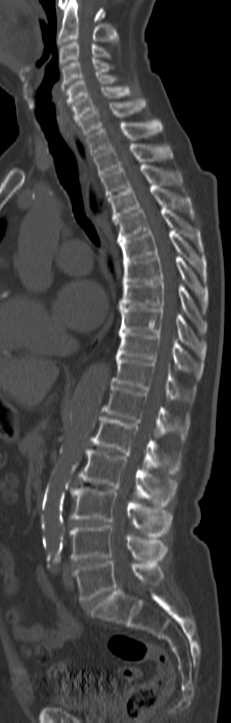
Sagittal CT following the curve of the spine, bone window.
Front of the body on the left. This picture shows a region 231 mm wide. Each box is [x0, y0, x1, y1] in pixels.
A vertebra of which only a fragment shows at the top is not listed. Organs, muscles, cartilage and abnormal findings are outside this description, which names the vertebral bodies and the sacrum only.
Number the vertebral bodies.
The vertebral bodies shown are:
C2: [57, 0, 78, 44] (only partly shown)
C3: [59, 44, 78, 61]
C4: [63, 63, 80, 80]
C5: [68, 82, 86, 98]
C6: [73, 98, 92, 115]
C7: [79, 114, 99, 131]
T1: [88, 132, 108, 150]
T2: [95, 151, 117, 172]
T3: [103, 171, 128, 191]
T4: [110, 191, 136, 214]
T5: [119, 213, 146, 236]
T6: [120, 234, 155, 260]
T7: [125, 259, 161, 281]
T8: [125, 285, 163, 305]
T9: [122, 309, 161, 331]
T10: [120, 330, 158, 359]
T11: [117, 360, 153, 386]
T12: [107, 387, 144, 419]
L1: [95, 417, 136, 451]
L2: [82, 452, 125, 485]
L3: [73, 487, 115, 519]
L4: [72, 525, 111, 557]
L5: [76, 562, 114, 599]
Sacrum and coccyx: [90, 585, 200, 713]